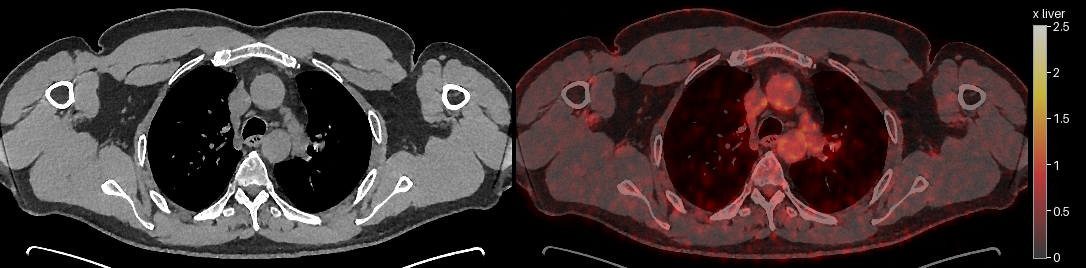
FDG PET/CT, transverse slice; left: CT; right: fused PET/CT.
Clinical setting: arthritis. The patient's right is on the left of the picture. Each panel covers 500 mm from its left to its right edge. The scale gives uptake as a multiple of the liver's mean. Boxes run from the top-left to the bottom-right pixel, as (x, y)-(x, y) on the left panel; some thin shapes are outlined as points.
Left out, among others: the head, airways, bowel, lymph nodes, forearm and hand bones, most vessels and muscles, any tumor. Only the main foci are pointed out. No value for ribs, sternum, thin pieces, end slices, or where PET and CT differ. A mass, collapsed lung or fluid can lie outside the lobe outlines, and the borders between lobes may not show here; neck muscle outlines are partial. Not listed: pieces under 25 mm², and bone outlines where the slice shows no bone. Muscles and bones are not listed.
Chest.
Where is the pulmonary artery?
At (288, 118)-(303, 148).
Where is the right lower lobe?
Outline (236, 159) (225, 189) (205, 209) (190, 212) (172, 201) (206, 187).
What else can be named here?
Left lower lobe: outline (276, 165) (291, 176) (298, 192) (318, 206) (320, 212) (304, 212) (293, 205) (278, 184)
Left upper lobe: (279, 70)-(372, 210); mean uptake 0.2 times the liver's
Aorta: (250, 73)-(284, 109) and (261, 131)-(291, 162); mean uptake 0.8 times the liver's
Right upper lobe: (147, 65)-(240, 199); mean uptake 0.2 times the liver's